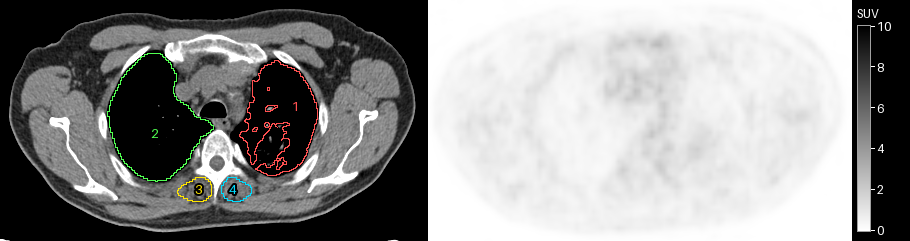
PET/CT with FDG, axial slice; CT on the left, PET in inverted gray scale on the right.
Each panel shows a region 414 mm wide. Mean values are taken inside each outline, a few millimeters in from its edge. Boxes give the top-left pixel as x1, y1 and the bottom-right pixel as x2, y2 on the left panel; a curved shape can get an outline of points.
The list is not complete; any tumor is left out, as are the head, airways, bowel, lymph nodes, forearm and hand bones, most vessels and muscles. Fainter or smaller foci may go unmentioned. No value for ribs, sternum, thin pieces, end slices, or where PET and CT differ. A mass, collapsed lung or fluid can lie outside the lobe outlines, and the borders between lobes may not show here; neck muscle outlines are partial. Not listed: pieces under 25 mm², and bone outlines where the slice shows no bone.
The slice passes through the chest.
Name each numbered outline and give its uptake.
1: left upper lobe, SUVmean 0.5
2: right upper lobe, SUVmean 0.5
3: right deep back muscles, SUVmean 0.9
4: left deep back muscles, SUVmean 0.8
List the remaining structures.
Left scapula: outline 363,110 375,110 377,115 363,125 360,141 344,162 343,169 356,174 340,183 316,184 309,191 312,181 330,175 357,141 360,135 359,114; SUVmean 1.0
Right scapula: outline 52,117 67,118 71,150 89,175 116,198 74,187 85,184 87,176 68,150 65,132 50,123; SUVmean 1.0
Sternum: x1=181 y1=34 x2=248 y2=61
Vertebra: x1=195 y1=131 x2=246 y2=193; SUVmean 1.3
Right ribs: x1=164 y1=42 x2=182 y2=60 and x1=121 y1=47 x2=148 y2=73 and x1=100 y1=114 x2=106 y2=138 and x1=195 y1=149 x2=199 y2=159 and x1=110 y1=156 x2=139 y2=186
Left ribs: x1=246 y1=44 x2=266 y2=62 and x1=275 y1=51 x2=300 y2=70 and x1=320 y1=104 x2=327 y2=133 and x1=235 y1=146 x2=244 y2=163 and x1=284 y1=154 x2=316 y2=184